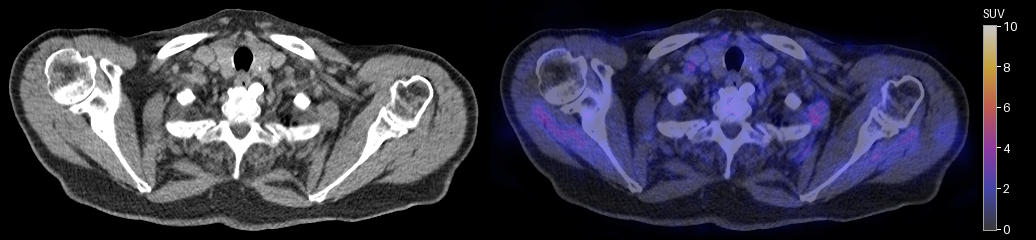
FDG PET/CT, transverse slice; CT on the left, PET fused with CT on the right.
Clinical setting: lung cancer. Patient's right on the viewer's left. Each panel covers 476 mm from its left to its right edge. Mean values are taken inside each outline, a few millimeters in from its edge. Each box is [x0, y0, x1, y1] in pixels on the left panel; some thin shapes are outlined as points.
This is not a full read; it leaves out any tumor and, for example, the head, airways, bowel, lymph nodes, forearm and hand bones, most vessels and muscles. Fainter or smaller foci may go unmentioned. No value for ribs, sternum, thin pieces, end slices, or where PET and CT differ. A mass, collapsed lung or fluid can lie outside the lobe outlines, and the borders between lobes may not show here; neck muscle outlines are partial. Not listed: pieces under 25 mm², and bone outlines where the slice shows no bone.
The slice passes through the thoracic inlet.
Anatomy and uptake:
Left thyroid lobe: [247, 43, 269, 75]; SUVmean about 1.7
Right thyroid lobe: [216, 46, 234, 78]; SUVmean about 1.4
Left deep back muscles: [244, 143, 278, 176]; SUVmean about 0.9
Right deep back muscles: [196, 142, 234, 175]; SUVmean about 1.0
Left clavicle: [270, 33, 313, 58]; SUVmean about 0.8
Right clavicle: [158, 32, 210, 58]; SUVmean about 0.8
Left humerus: [386, 75, 432, 127]; SUVmean about 0.9
Right humerus: [45, 48, 96, 105]; SUVmean about 0.7
Left scapula: outline 383,107 395,122 407,128 406,132 386,139 320,201 312,200 310,196 333,183 358,161 369,129; SUVmean about 1.3
Right scapula: outline 103,59 120,70 119,102 113,115 116,145 131,170 149,187 148,191 138,188 113,151 93,130 89,116 69,108 87,97 95,87 104,92 112,89 111,80 100,65; SUVmean about 1.4
Vertebrae (parts of two levels): [221, 89, 260, 119] and outline 221,122 226,122 232,136 238,140 245,139 257,123 277,139 277,144 255,141 247,145 238,160 235,178 236,154 232,146 225,139 201,142 198,138; SUVmean about 1.9
Right ribs: [178, 89, 194, 104] and [167, 120, 216, 136]
Left ribs: [293, 94, 309, 108] and [265, 124, 318, 139]